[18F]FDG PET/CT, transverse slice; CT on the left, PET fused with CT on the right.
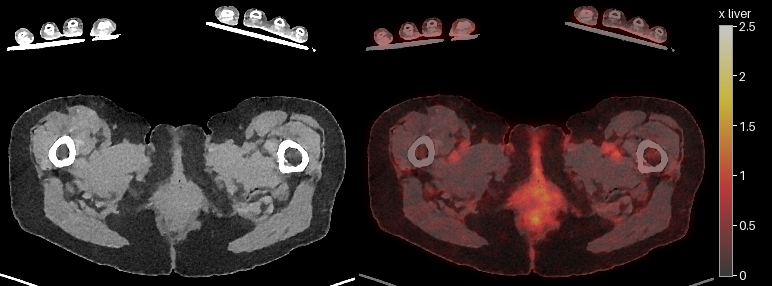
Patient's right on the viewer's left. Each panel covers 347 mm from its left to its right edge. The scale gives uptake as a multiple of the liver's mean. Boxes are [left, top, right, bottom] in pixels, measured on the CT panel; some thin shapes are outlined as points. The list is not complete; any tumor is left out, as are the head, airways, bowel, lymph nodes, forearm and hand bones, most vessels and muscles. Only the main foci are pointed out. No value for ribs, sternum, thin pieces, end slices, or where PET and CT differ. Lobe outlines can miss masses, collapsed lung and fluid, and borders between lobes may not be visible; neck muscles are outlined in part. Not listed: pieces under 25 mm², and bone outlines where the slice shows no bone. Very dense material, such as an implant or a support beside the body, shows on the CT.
Level of the upper thighs, below the pelvic bones.
Structures:
Left gluteus maximus: outline 305,184 312,188 312,199 310,216 301,228 264,247 234,250 232,243 237,238 278,214; mean uptake 0.2 times the liver's
Right gluteus maximus: outline 49,180 58,184 62,194 80,211 116,232 122,238 121,244 97,244 52,220 46,213 43,200 43,189; mean uptake 0.3 times the liver's
Left femur: [278, 139, 308, 172]; mean uptake 0.3 times the liver's
Right femur: [49, 134, 76, 166]; mean uptake 0.2 times the liver's